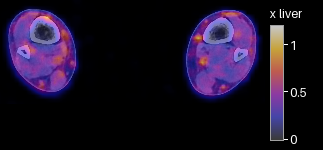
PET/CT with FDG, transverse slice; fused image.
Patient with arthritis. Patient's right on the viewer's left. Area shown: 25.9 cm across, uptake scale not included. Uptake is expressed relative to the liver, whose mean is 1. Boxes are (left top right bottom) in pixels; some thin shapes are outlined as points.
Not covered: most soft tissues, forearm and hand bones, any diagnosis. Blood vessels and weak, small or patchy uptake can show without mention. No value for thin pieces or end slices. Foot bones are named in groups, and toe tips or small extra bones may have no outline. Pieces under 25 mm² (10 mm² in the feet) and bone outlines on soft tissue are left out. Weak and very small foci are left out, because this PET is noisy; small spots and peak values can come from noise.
Lower legs.
The left fibula is at (234 47 247 61). Right fibula: (18 45 30 58). Left tibia (203 18 233 44): mean uptake 0.1 times the liver's. The right tibia is at (30 16 60 44), mean uptake 0.1 times the liver's.